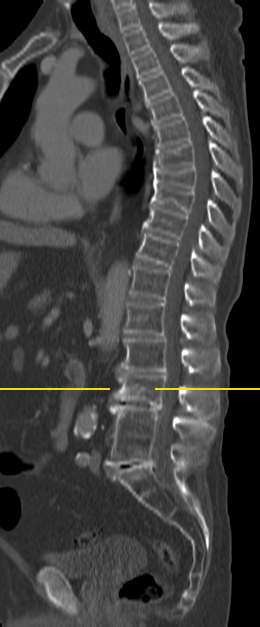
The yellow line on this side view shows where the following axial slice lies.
Level: L3.
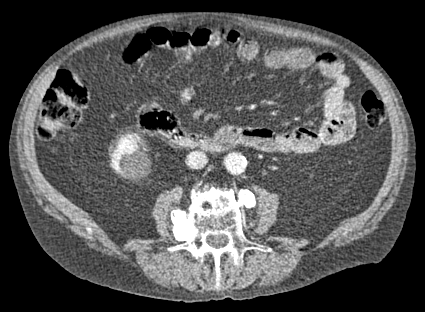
CT, axial slice, soft-tissue window.
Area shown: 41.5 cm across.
Body composition at L3:
Skeletal muscle: 144 cm², mean density 15 HU
Visceral fat: 400 cm²
Subcutaneous fat: 138 cm², mean density -93 HU